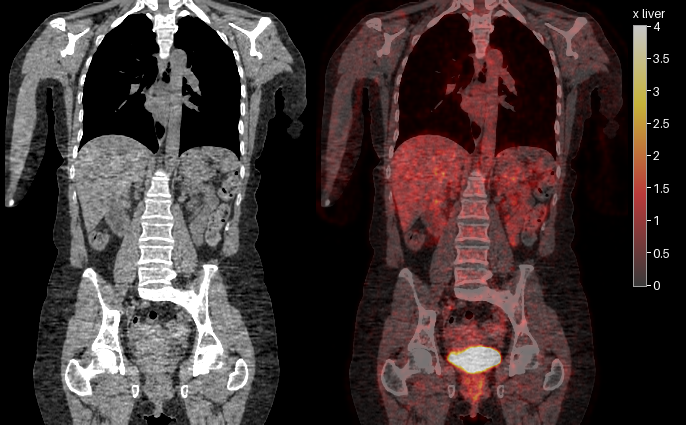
PET/CT with FDG, coronal view; CT on the left, PET fused with CT on the right.
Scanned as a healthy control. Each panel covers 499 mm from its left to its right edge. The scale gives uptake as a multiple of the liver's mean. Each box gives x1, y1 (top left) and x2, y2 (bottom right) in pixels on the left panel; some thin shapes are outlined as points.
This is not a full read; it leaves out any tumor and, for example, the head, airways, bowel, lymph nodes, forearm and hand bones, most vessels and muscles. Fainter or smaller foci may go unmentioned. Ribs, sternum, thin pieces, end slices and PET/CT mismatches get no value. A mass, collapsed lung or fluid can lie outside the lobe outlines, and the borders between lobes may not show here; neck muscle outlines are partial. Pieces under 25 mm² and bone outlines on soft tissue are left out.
The plane lies in the middle of the trunk.
Structures:
Left adrenal gland: x1=178 y1=171 x2=181 y2=181
Liver: x1=76 y1=136 x2=151 y2=232; mean uptake on this slice 1.0 times the whole liver's mean
Left lower lobe: x1=179 y1=69 x2=239 y2=157 and x1=183 y1=92 x2=186 y2=94; mean uptake 0.2 times the liver's
Right lower lobe: x1=79 y1=82 x2=157 y2=151 and x1=149 y1=67 x2=156 y2=84 and x1=132 y1=82 x2=137 y2=84; mean uptake 0.2 times the liver's
Left upper lobe: x1=174 y1=18 x2=235 y2=85; mean uptake 0.2 times the liver's
Right upper lobe: x1=84 y1=16 x2=157 y2=85; mean uptake 0.2 times the liver's
Pancreas: x1=187 y1=173 x2=210 y2=185
Spleen: x1=201 y1=148 x2=237 y2=172 and x1=200 y1=170 x2=207 y2=173; mean uptake 0.5 times the liver's
Stomach: x1=180 y1=149 x2=205 y2=172; mean uptake 0.8 times the liver's
Left atrium: x1=146 y1=92 x2=167 y2=115; mean uptake 0.8 times the liver's
Aorta: x1=165 y1=51 x2=186 y2=173; mean uptake 0.8 times the liver's
Inferior vena cava: x1=135 y1=166 x2=144 y2=188
Pulmonary artery: x1=183 y1=70 x2=198 y2=88 and x1=134 y1=84 x2=139 y2=88
Left gluteus maximus: x1=224 y1=393 x2=243 y2=424 and outline 232,311 237,312 240,324 248,337 250,354 247,351 247,347 244,345 240,325 233,317; mean uptake 0.2 times the liver's
Right gluteus maximus: x1=71 y1=400 x2=87 y2=424 and x1=65 y1=341 x2=67 y2=346; mean uptake 0.2 times the liver's
Left gluteus medius: x1=209 y1=276 x2=248 y2=357; mean uptake 0.3 times the liver's
Right gluteus medius: x1=65 y1=278 x2=95 y2=361; mean uptake 0.3 times the liver's
Left gluteus minimus: outline 214,328 217,328 226,340 229,354 226,354 225,349 223,348 218,336 216,335 216,331 214,330
Right gluteus minimus: outline 96,315 99,315 100,324 90,351 77,360 85,351; mean uptake 0.4 times the liver's
Left psoas: x1=172 y1=205 x2=195 y2=272; mean uptake 0.3 times the liver's
Left iliacus: x1=194 y1=276 x2=201 y2=288
Right iliopsoas: outline 138,207 140,207 138,217 140,233 135,273 116,307 110,307 100,291 97,281 98,278 103,278 110,284 115,283 115,278 113,277 115,261 124,234 127,232 131,218; mean uptake 0.3 times the liver's
Left ilium and acetabulum: x1=190 y1=264 x2=222 y2=376; mean uptake 0.4 times the liver's
Left inferior pubic (ischiopubic) ramus and ischium: x1=180 y1=385 x2=187 y2=398
Right ilium and acetabulum: outline 86,268 90,268 95,274 97,286 107,308 110,311 118,312 116,339 121,361 123,362 123,374 117,370 113,371 117,365 111,355 105,351 94,351 93,349 94,340 102,323 102,309 93,284 87,277 82,276; mean uptake 0.3 times the liver's
Right inferior pubic (ischiopubic) ramus: x1=132 y1=385 x2=138 y2=398
Sacrum: x1=138 y1=287 x2=192 y2=308; mean uptake 0.4 times the liver's
Left femur: x1=227 y1=359 x2=247 y2=390 and x1=202 y1=350 x2=221 y2=368; mean uptake 0.1 times the liver's
Right femur: x1=65 y1=349 x2=115 y2=395; mean uptake 0.1 times the liver's
Left scapula: outline 261,18 268,18 269,22 254,40 254,47 260,53 260,58 258,58 255,55 250,55 250,40 247,35 238,28 233,27 231,23 238,28 251,31; mean uptake 0.4 times the liver's
Right scapula: outline 84,31 74,42 72,53 62,56 61,51 68,43 68,32 71,34 79,34 and x1=51 y1=18 x2=64 y2=30; mean uptake 0.4 times the liver's
Vertebrae (parts of 10 levels): x1=143 y1=0 x2=156 y2=9 and x1=169 y1=0 x2=184 y2=8 and x1=154 y1=13 x2=174 y2=28 and x1=157 y1=29 x2=172 y2=41 and x1=158 y1=42 x2=170 y2=55 and x1=155 y1=171 x2=162 y2=175 and x1=147 y1=177 x2=168 y2=195 and x1=143 y1=199 x2=171 y2=217 and x1=139 y1=223 x2=172 y2=241 and x1=138 y1=245 x2=171 y2=263 and x1=139 y1=268 x2=175 y2=285; mean uptake 0.7 times the liver's
Right ribs: outline 137,1 141,1 143,4 142,8 138,9 137,11 129,12 123,18 123,20 112,27 112,23 128,13 135,6 and x1=147 y1=13 x2=152 y2=18 and x1=96 y1=35 x2=103 y2=44 and x1=86 y1=57 x2=91 y2=66 and x1=80 y1=75 x2=84 y2=84 and x1=77 y1=92 x2=81 y2=103 and x1=79 y1=110 x2=82 y2=121 and x1=77 y1=130 x2=81 y2=140 and x1=73 y1=147 x2=76 y2=157 and x1=70 y1=166 x2=73 y2=178 and x1=73 y1=192 x2=75 y2=201
Left ribs: outline 186,0 192,1 194,5 201,10 209,22 202,20 195,12 191,11 185,5 and x1=179 y1=10 x2=188 y2=15 and x1=174 y1=25 x2=176 y2=31 and x1=218 y1=32 x2=227 y2=43 and x1=233 y1=51 x2=238 y2=59 and x1=238 y1=67 x2=242 y2=77 and x1=241 y1=86 x2=243 y2=96 and x1=240 y1=104 x2=243 y2=115 and x1=238 y1=122 x2=242 y2=134 and x1=240 y1=142 x2=243 y2=154 and x1=241 y1=167 x2=243 y2=178 and x1=236 y1=193 x2=240 y2=206 and x1=226 y1=224 x2=228 y2=229
There is increased uptake at x1=131 y1=346 x2=184 y2=373 (peak over 4 x liver, where the scale ends).